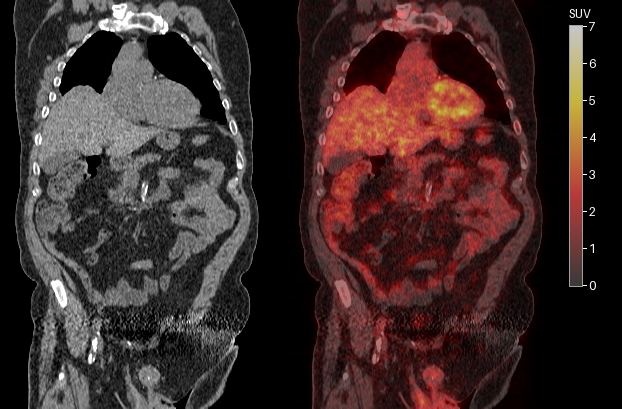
[18F]FDG PET/CT, coronal reformat; left: CT; right: fused PET/CT.
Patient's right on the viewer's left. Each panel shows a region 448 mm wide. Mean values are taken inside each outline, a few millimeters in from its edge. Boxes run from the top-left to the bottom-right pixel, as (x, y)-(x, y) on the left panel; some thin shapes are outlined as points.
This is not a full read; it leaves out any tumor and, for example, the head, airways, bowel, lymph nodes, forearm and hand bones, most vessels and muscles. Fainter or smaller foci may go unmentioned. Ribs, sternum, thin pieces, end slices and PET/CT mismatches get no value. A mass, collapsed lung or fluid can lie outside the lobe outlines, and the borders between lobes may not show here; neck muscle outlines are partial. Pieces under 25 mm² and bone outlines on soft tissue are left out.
The plane lies in the front part of the trunk.
Gallbladder (42, 152)-(79, 173): mean SUV 0.9, well below the liver. The liver is at (39, 86)-(162, 164), mean SUV 2.9. Middle lobe of the right lung, (60, 69)-(104, 93), mean SUV 0.8, well below the liver. Upper lobe of the left lung (147, 34)-(225, 123): mean SUV 0.4, well below the liver. Upper lobe of the right lung (65, 32)-(120, 80): mean SUV 0.5, well below the liver. Pancreas, outline (143, 154) (159, 154) (160, 158) (146, 162) (130, 178) (132, 202) (120, 203) (118, 200) (116, 202) (112, 200) (112, 189) (116, 189) (121, 183) (121, 174) (133, 162) (133, 159), mean SUV 1.6, below the liver. Stomach with its contents, (156, 131)-(179, 151) and (119, 156)-(130, 166), mean SUV 2.3, below the liver. Heart muscle outline (156, 79) (177, 81) (191, 90) (193, 95) (200, 101) (200, 112) (197, 114) (193, 125) (183, 128) (169, 128) (159, 127) (147, 121) (140, 99) (146, 99) (155, 115) (166, 122) (182, 122) (189, 117) (194, 108) (193, 101) (179, 87) (170, 83) (161, 83) (151, 93) (147, 93) (145, 84) (147, 81) (155, 81): mean SUV 2.6, similar to the liver. Right atrium, (102, 79)-(137, 119), mean SUV 2.5, similar to the liver. Left ventricle, (141, 84)-(193, 121), mean SUV 3.4, above the liver. The right ventricle is at (133, 101)-(146, 121). Aorta, (112, 43)-(141, 93), mean SUV 2.0, below the liver. Right external iliac or femoral artery at (88, 319)-(99, 361). Right femoral vein at (98, 336)-(102, 352). The pulmonary trunk is at (135, 60)-(152, 80), mean SUV 2.2, below the liver. Right iliopsoas muscle, (67, 296)-(89, 355), mean SUV 1.0. The right iliac bone is at (51, 280)-(66, 307), mean SUV 1.3. Right clavicle, (112, 4)-(127, 18), mean SUV 1.4. Sternum: (122, 11)-(155, 31). Right ribs at (97, 19)-(108, 31) and (84, 34)-(89, 40) and (67, 49)-(75, 55) and (58, 62)-(64, 70) and (53, 77)-(60, 85) and (49, 92)-(55, 100) and (42, 107)-(48, 117) and (35, 135)-(40, 143) and (34, 163)-(38, 173) and (33, 189)-(34, 194). Left ribs: (182, 34)-(188, 40) and (193, 47)-(200, 53) and (201, 58)-(211, 70) and (213, 79)-(219, 89) and (222, 99)-(228, 108) and (229, 120)-(236, 134) and (236, 152)-(242, 168).